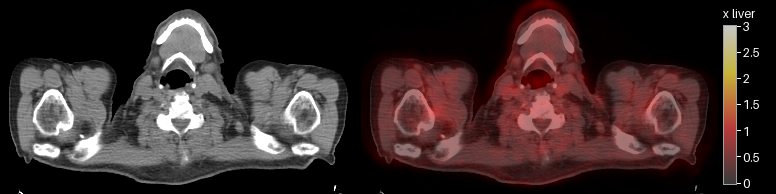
FDG PET/CT, transverse slice; CT on the left, PET fused with CT on the right.
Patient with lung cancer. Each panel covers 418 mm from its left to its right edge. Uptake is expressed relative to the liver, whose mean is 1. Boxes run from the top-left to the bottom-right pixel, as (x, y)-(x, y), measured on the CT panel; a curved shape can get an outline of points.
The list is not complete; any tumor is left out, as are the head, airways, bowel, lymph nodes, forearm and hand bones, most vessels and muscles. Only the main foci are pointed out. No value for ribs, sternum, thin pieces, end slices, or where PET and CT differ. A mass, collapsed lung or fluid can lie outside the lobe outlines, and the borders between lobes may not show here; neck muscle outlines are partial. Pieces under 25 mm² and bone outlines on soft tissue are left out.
Level of the middle cervical spine.
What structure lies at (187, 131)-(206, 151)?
Left paraspinal muscles (part), about 0.5 x liver.
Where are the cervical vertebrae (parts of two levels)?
At (172, 94)-(191, 112) and (157, 110)-(203, 133).
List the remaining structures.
Left clavicle: (254, 129)-(282, 153)
Right humerus: (33, 88)-(72, 135); about 0.4 x liver
Right clavicle: (73, 134)-(98, 158)
Right scapula: (35, 142)-(58, 156)
Left scapula: (292, 141)-(317, 153)
Right paraspinal muscles (part): (149, 132)-(173, 154); about 0.5 x liver
Left humerus: (285, 91)-(319, 134); about 0.4 x liver